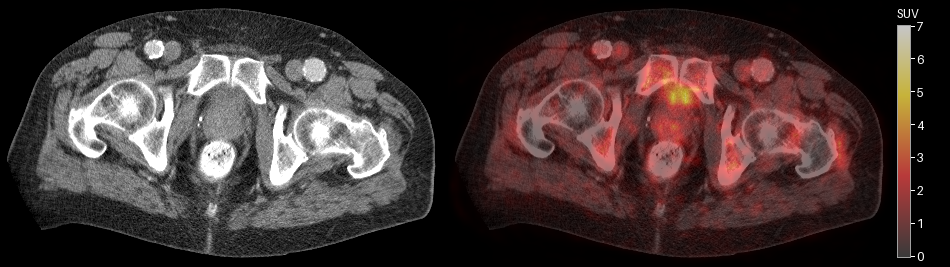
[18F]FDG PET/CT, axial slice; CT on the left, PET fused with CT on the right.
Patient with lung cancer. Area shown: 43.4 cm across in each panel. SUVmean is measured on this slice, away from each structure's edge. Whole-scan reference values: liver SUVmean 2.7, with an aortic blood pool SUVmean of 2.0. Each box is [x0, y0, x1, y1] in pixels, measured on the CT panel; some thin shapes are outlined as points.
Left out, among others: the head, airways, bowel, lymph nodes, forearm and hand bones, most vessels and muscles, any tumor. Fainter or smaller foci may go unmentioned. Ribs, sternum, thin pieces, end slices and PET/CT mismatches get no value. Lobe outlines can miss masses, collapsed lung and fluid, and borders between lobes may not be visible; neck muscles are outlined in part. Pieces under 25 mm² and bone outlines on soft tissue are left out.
The slice passes through the pelvis.
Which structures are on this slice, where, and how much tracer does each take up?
The bladder is at [213, 90, 243, 104], SUV up to 5.5 here. The left femoral artery is at [303, 60, 325, 80], mean SUV 1.6, below the liver. The right femoral artery is at [145, 41, 162, 57], mean SUV 1.5, below the liver. The left femoral vein is at [286, 60, 302, 80], mean SUV 1.5, below the liver. Right femoral vein, [165, 43, 181, 60], mean SUV 1.8, below the liver. Left gluteus maximus, [231, 174, 401, 228], mean SUV 0.7. The right gluteus maximus is at [41, 149, 182, 217], mean SUV 0.8. Right gluteus medius at [57, 115, 65, 134]. Left iliopsoas muscle [312, 77, 354, 113]: mean SUV 1.1. The right iliopsoas muscle is at [114, 50, 145, 73], mean SUV 0.9. Left acetabulum and ischium [269, 106, 307, 185]: mean SUV 1.9. The left pubis is at [232, 58, 268, 103], mean SUV 1.9. Right pelvic bone around the acetabulum, [129, 89, 173, 171], mean SUV 1.6. Right pubis [188, 55, 228, 96]: mean SUV 2.5. Coccyx or lowest sacrum at [208, 206, 216, 214]. Left femur, [293, 107, 389, 177], mean SUV 0.9. The right femur is at [68, 79, 156, 156], mean SUV 0.7.